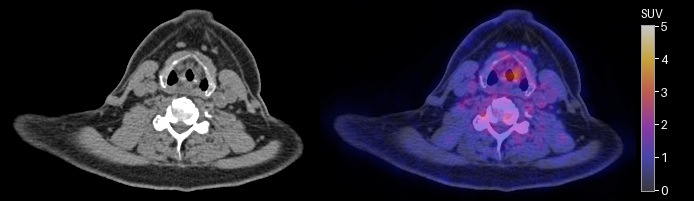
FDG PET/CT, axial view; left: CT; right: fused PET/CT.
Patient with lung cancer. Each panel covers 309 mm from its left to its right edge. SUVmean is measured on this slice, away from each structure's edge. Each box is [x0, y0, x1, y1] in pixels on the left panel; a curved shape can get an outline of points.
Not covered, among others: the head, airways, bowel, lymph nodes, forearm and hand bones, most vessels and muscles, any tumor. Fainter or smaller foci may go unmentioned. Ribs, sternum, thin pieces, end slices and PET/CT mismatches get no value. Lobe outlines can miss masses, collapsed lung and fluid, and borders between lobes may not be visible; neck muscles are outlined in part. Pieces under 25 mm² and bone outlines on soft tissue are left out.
The slice passes through the middle of the neck.
Outlined structures:
Left deep back muscles (part): [187, 138, 212, 160]; SUVmean about 1.1
Right deep back muscles (part): [142, 137, 166, 156]; SUVmean about 0.9
Cervical vertebrae (parts of two levels): [173, 98, 195, 112] and outline 168,107 171,107 175,122 168,120 167,123 179,135 202,121 207,121 206,131 192,129 181,140 178,149 178,140 166,126 156,129 153,125 156,115 162,118 167,116 and [185, 109, 197, 123]
There is a focus of increased uptake in the middle of the neck, left of the midline, in front of the spine (peak SUV 3.3 in this picture), at [185, 69, 199, 78].